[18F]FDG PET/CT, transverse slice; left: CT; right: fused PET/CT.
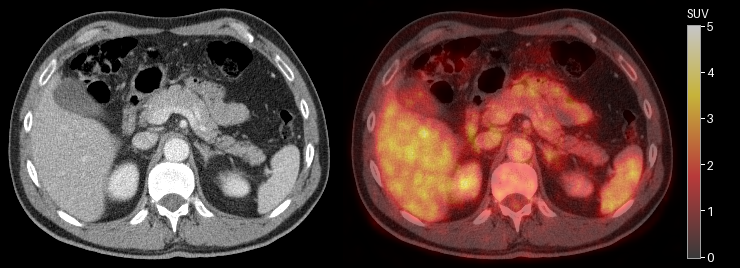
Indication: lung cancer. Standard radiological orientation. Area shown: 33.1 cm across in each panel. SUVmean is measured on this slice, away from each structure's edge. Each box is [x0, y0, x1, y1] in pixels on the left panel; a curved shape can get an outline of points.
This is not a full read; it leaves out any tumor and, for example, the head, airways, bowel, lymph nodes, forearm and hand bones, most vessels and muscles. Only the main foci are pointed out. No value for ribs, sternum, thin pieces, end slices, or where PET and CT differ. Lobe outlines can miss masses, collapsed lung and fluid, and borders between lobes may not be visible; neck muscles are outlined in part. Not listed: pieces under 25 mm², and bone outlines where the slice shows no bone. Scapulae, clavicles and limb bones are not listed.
Abdomen.
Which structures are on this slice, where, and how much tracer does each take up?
Anatomy and uptake:
Left adrenal: [195, 142, 222, 163]
Right adrenal: [128, 145, 137, 152]
Gallbladder: [54, 78, 105, 117]; mean SUV 1.6, below the liver
Left kidney: [223, 175, 247, 195]
Right kidney: [109, 164, 137, 198]; mean SUV 3.1, similar to the liver
Liver: [31, 73, 122, 221]; mean SUV 2.7
Pancreas: outline 172,85 190,90 204,102 221,135 254,145 264,158 249,163 223,151 218,146 219,141 211,140 205,134 205,127 198,123 197,116 182,106 155,109 145,120 143,112 149,99; mean SUV 1.8, below the liver
Spleen: [257, 145, 299, 214]; mean SUV 2.4, similar to the liver
Stomach with its contents: [129, 62, 168, 98]; mean SUV 0.3, well below the liver
Aorta: [163, 138, 188, 161]; mean SUV 2.2, below the liver
IVC: [132, 132, 157, 149]; mean SUV 2.2, below the liver
Portal or splenic vein: outline 171,107 190,110 197,123 204,127 204,134 211,143 198,137 188,118 180,112 172,112 162,123 149,123 148,118 155,110
Left paraspinal muscles: [180, 219, 254, 243]; mean SUV 0.7
Right paraspinal muscles: [98, 221, 168, 246]; mean SUV 0.8
Vertebra: [149, 162, 193, 201] and [157, 202, 188, 229]; mean SUV 2.1
Right ribs: [40, 62, 54, 84] and [24, 113, 31, 131] and [28, 162, 38, 186] and [132, 211, 145, 223] and [60, 212, 80, 225]
Left ribs: [277, 58, 293, 80] and [302, 101, 308, 118] and [306, 144, 313, 164] and [270, 201, 288, 217] and [196, 201, 211, 216]